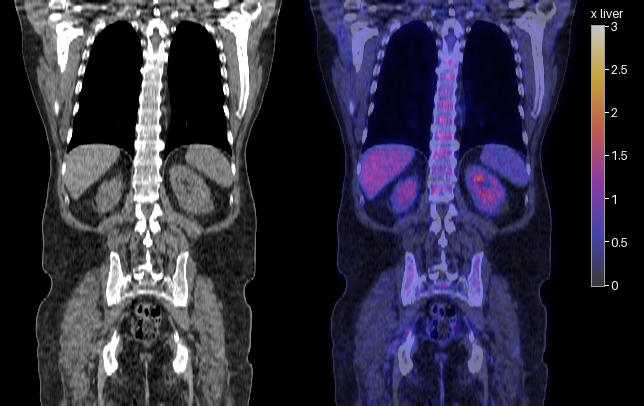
18F-FDG PET/CT, coronal reformat; left: CT; right: fused PET/CT.
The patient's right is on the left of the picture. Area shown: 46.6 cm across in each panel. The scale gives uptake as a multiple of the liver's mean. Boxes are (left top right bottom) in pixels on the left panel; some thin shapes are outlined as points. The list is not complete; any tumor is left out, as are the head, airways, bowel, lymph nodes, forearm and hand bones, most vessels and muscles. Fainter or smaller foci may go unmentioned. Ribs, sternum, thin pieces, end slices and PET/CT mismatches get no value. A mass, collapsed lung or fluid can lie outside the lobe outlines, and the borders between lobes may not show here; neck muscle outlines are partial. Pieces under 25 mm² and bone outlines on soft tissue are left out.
The plane lies in the back part of the trunk.
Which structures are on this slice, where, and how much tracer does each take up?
| Structure | Location | Uptake |
|---|---|---|
| left kidney | (170 162 212 211) | mean uptake 0.9 times the liver's |
| right kidney | (96 175 121 211) | mean uptake 1.0 times the liver's |
| liver | (65 144 119 199) | here 1.0 times the whole liver's mean |
| left lower lobe | (164 47 230 155) | mean uptake 0.2 times the liver's |
| right lower lobe | (67 59 141 155) | mean uptake 0.2 times the liver's |
| left upper lobe | (171 22 218 68) | mean uptake 0.1 times the liver's |
| right upper lobe | (86 22 141 74) | mean uptake 0.2 times the liver's |
| spleen | (185 144 232 186) | mean uptake 0.7 times the liver's |
| aorta | (166 103 172 115) | - |
| left deep back muscles | (153 225 186 268) and (159 0 175 21) | mean uptake 0.3 times the liver's |
| right deep back muscles | (111 231 141 268) and (136 0 151 21) | mean uptake 0.3 times the liver's |
| left gluteus maximus | (193 278 226 402) | mean uptake 0.3 times the liver's |
| right gluteus maximus | (60 272 99 402) | mean uptake 0.3 times the liver's |
| left gluteus medius | (187 259 199 286) | - |
| right gluteus medius | (98 259 108 283) | - |
| left psoas | (162 191 170 211) | - |
| right psoas | (125 191 132 214) | - |
| left ilium | (173 253 187 305) | mean uptake 0.8 times the liver's |
| left hip bone | (173 331 187 374) | mean uptake 0.3 times the liver's |
| right ilium | (106 253 122 305) | mean uptake 0.8 times the liver's |
| right ischium | (103 334 118 374) | mean uptake 0.3 times the liver's |
| sacrum | (117 272 175 302) and (134 272 143 277) | mean uptake 0.6 times the liver's |
| left clavicle | (214 0 234 8) | - |
| right clavicle | (66 3 79 11) | - |
| left humerus | (240 0 260 24) | mean uptake 0.1 times the liver's |
| right humerus | (50 12 60 24) | - |
| left scapula | outline 232,9 238,9 239,15 242,16 242,21 249,25 246,41 248,90 245,108 240,118 237,115 240,105 240,72 236,37 231,30 227,30 221,24 221,19 229,16 | mean uptake 0.4 times the liver's |
| right scapula | (56 22 83 71) and (49 0 65 8) and (55 103 57 111) | mean uptake 0.4 times the liver's |
| vertebrae (parts of 18 levels) | (154 0 157 2) and (154 9 159 15) and (136 9 139 15) and (172 12 176 18) and (149 19 165 27) and (139 22 151 33) and (160 28 168 36) and (146 41 164 55) and (144 56 163 71) and (142 72 161 83) and (140 84 160 99) and (139 100 160 111) and (137 112 159 127) and (135 128 161 146) and (134 147 160 161) and (132 162 160 180) and (133 181 159 196) and (133 197 161 230) and (134 222 139 230) and (155 222 160 230) and (143 231 151 246) and (146 250 149 261) and (138 262 151 271) | mean uptake 0.9 times the liver's |
| right ribs | (133 22 138 30) and (96 25 104 30) and (87 37 93 43) and (141 41 145 46) and (82 50 88 58) and (143 50 146 58) and (78 66 84 74) and (75 81 80 93) and (73 103 77 115) and (67 128 71 143) and (62 162 64 174) and (65 197 68 202) | - |
| left ribs | (171 25 175 33) and (206 25 213 33) and (166 41 169 46) and (216 41 222 49) and (165 53 167 58) and (220 53 225 61) and (221 69 226 77) and (224 84 228 96) and (224 106 228 118) and (228 131 232 143) and (232 166 234 174) and (230 197 232 202) | - |